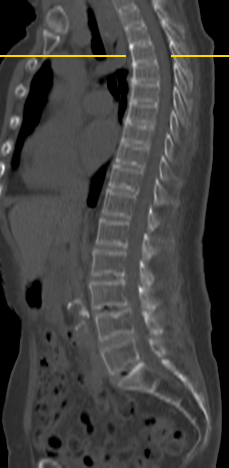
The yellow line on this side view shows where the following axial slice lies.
Level: T5.
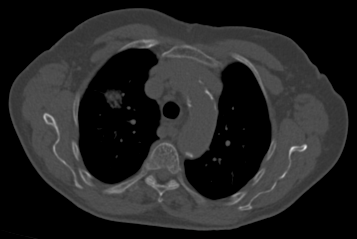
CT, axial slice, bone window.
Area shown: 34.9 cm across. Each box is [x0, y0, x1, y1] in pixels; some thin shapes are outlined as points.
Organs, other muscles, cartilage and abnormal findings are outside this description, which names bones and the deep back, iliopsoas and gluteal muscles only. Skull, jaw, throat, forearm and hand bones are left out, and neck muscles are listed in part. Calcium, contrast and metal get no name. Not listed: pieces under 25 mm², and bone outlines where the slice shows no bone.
Labeled structures:
- T5: [148, 143, 180, 173] and [145, 179, 178, 195]
- Left rib 2: [233, 54, 266, 98]
- Left rib 3: [267, 140, 275, 159]
- Left rib 4: [253, 169, 264, 184]
- Left rib 5: [225, 193, 244, 204]
- Left rib 6: [178, 173, 194, 195]
- Right rib 2: [119, 40, 144, 50]
- Right rib 3: [73, 96, 78, 125]
- Right rib 4: [73, 142, 78, 159]
- Right rib 5: [79, 169, 93, 185]
- Right rib 6: [105, 165, 148, 192]
- Sternum: [164, 44, 211, 63]
- Left scapula: outline 302,144 305,144 306,148 303,151 292,153 287,173 276,182 272,192 261,193 252,200 250,208 240,209 239,207 246,205 257,194 257,191 265,191 272,186 287,166 289,149 294,145
- Right scapula: outline 45,113 54,118 59,130 59,140 56,145 57,154 72,167 77,182 83,188 75,185 72,172 55,155 53,145 57,134 55,129 44,121 43,114
- Left paraspinal muscles: [165, 191, 192, 208]
- Right paraspinal muscles: [128, 186, 155, 202]